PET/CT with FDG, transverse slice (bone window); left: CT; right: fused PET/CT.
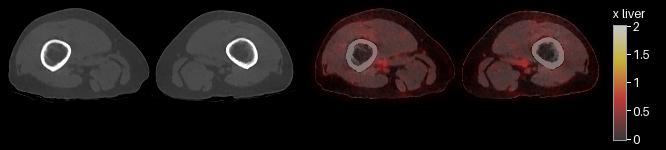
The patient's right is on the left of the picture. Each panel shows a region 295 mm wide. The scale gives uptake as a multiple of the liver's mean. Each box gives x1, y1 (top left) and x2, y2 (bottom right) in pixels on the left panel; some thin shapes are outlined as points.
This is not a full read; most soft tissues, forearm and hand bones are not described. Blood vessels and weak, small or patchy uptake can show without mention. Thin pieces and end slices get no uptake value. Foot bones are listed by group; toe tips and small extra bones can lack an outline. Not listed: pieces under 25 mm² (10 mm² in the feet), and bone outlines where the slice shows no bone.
Thighs.
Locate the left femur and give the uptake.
At x1=226 y1=36 x2=259 y2=69; mean uptake 0.1 times the liver's.
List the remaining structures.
Right femur: x1=40 y1=38 x2=71 y2=71; mean uptake 0.1 times the liver's